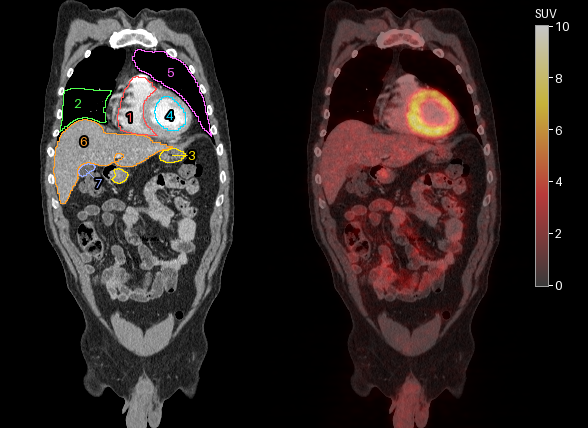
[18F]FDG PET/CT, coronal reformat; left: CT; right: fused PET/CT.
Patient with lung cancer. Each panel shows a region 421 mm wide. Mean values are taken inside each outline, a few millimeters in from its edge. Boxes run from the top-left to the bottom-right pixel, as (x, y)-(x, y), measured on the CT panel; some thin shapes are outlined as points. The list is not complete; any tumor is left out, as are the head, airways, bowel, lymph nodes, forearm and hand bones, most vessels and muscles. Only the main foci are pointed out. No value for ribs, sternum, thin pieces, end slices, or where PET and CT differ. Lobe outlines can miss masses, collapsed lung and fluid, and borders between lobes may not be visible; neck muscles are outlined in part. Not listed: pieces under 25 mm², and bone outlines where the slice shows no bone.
The plane lies in the front part of the trunk.
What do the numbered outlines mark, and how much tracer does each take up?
1: right ventricle, SUVmean about 2.0, similar to the liver
2: right middle lobe, SUVmean about 0.5, well below the liver
3: stomach, SUVmean about 1.8, similar to the liver
4: left ventricle, SUVmean about 3.0, above the liver
5: left upper lobe, SUVmean about 0.4, well below the liver
6: liver, SUVmean about 2.0
7: gallbladder, SUVmean about 1.8, similar to the liver
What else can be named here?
Right upper lobe: (65, 46)-(123, 89); SUVmean about 0.4, well below the liver
Myocardium: (144, 89)-(191, 137); SUVmean about 6.4, well above the liver
Right atrium: (106, 93)-(117, 110) and (109, 112)-(113, 116)
Portal and splenic vein: (116, 154)-(122, 158)
Pulmonary artery: (137, 74)-(144, 76)
Sternum: (115, 28)-(151, 46)
Right ribs: (85, 50)-(89, 56) and (67, 67)-(72, 76) and (59, 87)-(63, 94) and (57, 109)-(61, 117) and (53, 129)-(58, 135) and (47, 147)-(53, 155) and (48, 174)-(53, 182) and (52, 198)-(56, 207)
Left ribs: (167, 49)-(176, 56) and (189, 65)-(193, 72) and (200, 84)-(205, 92) and (207, 105)-(211, 113) and (210, 125)-(215, 133) and (216, 144)-(222, 154) and (220, 171)-(225, 181) and (216, 194)-(222, 205)